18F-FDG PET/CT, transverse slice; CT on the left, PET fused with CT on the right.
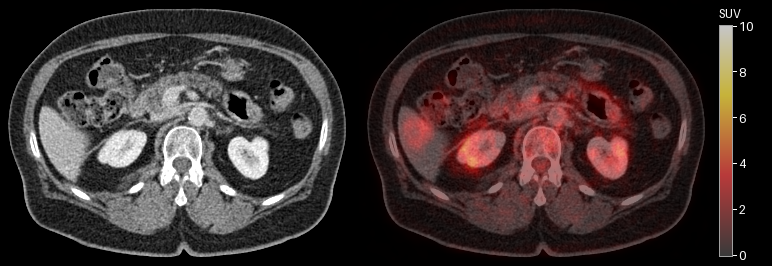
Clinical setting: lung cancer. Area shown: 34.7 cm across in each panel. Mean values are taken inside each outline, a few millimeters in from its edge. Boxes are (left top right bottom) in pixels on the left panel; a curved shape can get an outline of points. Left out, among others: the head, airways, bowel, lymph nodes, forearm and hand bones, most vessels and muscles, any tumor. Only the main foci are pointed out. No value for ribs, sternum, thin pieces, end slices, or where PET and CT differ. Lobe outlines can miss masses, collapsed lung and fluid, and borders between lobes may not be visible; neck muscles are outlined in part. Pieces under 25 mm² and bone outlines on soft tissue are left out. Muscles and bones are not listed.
Abdomen.
Left adrenal gland: (217 112 230 121). Left kidney, (228 136 267 178), SUVmean about 2.8. Right kidney (99 130 145 166): SUVmean about 2.9. The liver is at (39 106 91 181). The pancreas is at outline 180,72 201,73 211,81 218,81 221,89 212,89 214,86 211,85 202,91 191,83 176,83 162,93 161,103 168,106 149,111 146,90 159,79, SUVmean about 1.1. The stomach is at (212 56 244 80) and (197 56 204 61), SUVmean about 0.8. Aorta (188 106 207 125): SUVmean about 2.1. The inferior vena cava is at (151 109 176 120). Portal and splenic vein: (162 84 187 105).
On PET there is increased uptake at (258 145 265 156), in or next to the left kidney (peak SUV 4.4 in this picture). On PET there is increased uptake at (101 137 119 168), in or next to the right kidney (peak SUV 5.0 in this picture).